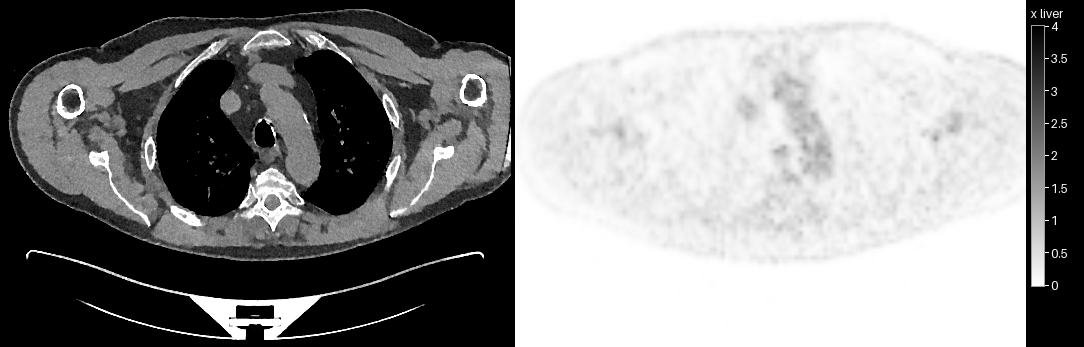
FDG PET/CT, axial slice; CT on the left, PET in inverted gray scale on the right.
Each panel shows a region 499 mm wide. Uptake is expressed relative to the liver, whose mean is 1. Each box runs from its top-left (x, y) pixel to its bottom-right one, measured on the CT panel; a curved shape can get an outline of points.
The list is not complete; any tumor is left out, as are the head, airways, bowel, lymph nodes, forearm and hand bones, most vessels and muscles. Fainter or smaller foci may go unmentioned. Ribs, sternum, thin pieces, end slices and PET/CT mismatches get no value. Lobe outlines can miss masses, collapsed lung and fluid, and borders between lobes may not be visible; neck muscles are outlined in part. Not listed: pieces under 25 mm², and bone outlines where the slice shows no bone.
Chest.
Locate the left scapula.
Outline (449, 146) (452, 146) (451, 156) (435, 164) (431, 182) (419, 199) (405, 211) (392, 215) (395, 210) (408, 206) (429, 182) (436, 147).
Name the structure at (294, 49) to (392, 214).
Left upper lobe, mean uptake 0.2 times the liver's.
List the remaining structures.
Left ribs: (310, 33) to (350, 61) and (382, 93) to (398, 126) and (387, 155) to (399, 186) and (291, 186) to (302, 203)
Right ribs: outline (214, 42) (218, 42) (216, 52) (194, 64) (176, 86) (176, 81) (183, 70) and (145, 136) to (155, 169) and (243, 187) to (254, 205) and (171, 205) to (201, 226)
Left deep back muscles: (279, 216) to (315, 238); mean uptake 0.3 times the liver's
Right scapula: outline (91, 152) (107, 154) (111, 182) (135, 210) (147, 216) (148, 225) (141, 215) (132, 211) (117, 196) (109, 182) (108, 172) (101, 166) (92, 165) (89, 159)
Right upper lobe: (155, 60) to (253, 215); mean uptake 0.2 times the liver's
Sternum: (244, 29) to (289, 50)
Left humerus: (460, 74) to (486, 106); mean uptake 0.2 times the liver's
Vertebrae (parts of two levels): (256, 168) to (289, 183) and outline (260, 187) (286, 190) (287, 203) (301, 212) (283, 215) (273, 231) (261, 215) (242, 217) (243, 212) (257, 203) (256, 193); mean uptake 0.5 times the liver's
Aorta: (268, 89) to (319, 185); mean uptake 0.9 times the liver's
Right humerus: (57, 83) to (84, 117); mean uptake 0.2 times the liver's
Right deep back muscles: (230, 218) to (269, 240); mean uptake 0.5 times the liver's